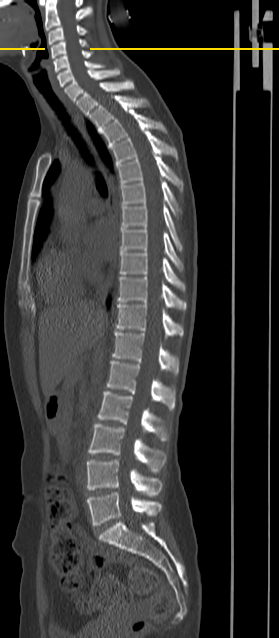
The yellow line on this side view shows where the following axial slice lies.
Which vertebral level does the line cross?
The slice is at C4.
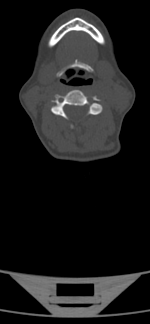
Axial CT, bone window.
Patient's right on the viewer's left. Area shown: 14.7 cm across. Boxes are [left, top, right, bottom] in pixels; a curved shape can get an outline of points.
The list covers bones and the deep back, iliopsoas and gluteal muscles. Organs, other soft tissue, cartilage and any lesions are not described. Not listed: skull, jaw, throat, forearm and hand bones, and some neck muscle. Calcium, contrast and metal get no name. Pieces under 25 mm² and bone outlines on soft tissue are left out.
C4 vertebra: [51, 90, 86, 117] and [90, 110, 101, 114]. Part of C5: [90, 103, 101, 109].